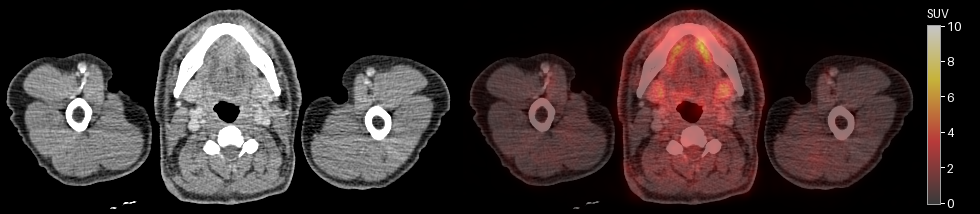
18F-FDG PET/CT, axial slice; CT on the left, PET fused with CT on the right.
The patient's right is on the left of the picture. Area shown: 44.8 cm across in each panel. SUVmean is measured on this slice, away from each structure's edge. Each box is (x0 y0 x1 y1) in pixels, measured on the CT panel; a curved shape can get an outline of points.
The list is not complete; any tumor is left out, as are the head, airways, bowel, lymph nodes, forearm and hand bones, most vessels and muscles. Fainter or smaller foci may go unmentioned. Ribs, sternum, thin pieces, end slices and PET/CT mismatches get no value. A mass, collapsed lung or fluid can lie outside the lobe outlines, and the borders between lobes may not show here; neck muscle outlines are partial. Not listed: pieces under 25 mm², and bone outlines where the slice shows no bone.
Level of the middle cervical spine.
On this slice:
Left humerus: (365 106 390 140); mean SUV 0.9
Right humerus: (66 98 91 131); mean SUV 1.0
Cervical vertebrae (parts of two levels): (219 125 239 144) and (235 138 258 155) and (205 141 218 154)
Focal uptake at the level of the middle of the neck, over 4 cm in front of the spine, near the midline, at (232 36 248 63): SUV up to 6.9 here. Focal uptake at the level of the middle of the neck, over 4 cm in front of the spine, at (207 42 222 61): SUV up to 5.4 here. A focus of increased uptake lies at the level of the middle of the neck, right of the midline, in front of the spine, at (195 87 199 97); SUV up to 4.8 here. There is a focus of increased uptake at the level of the middle of the neck, left of the midline, in front of the spine (SUV up to 4.7 here), at (256 84 266 97).